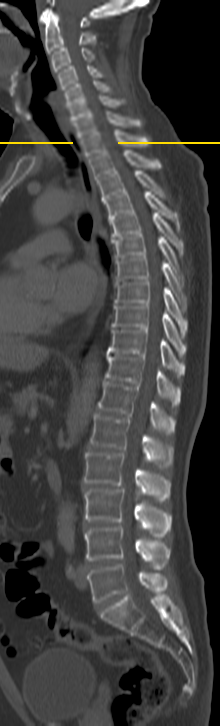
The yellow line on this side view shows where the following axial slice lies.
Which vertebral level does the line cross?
The line runs through the body of T1.
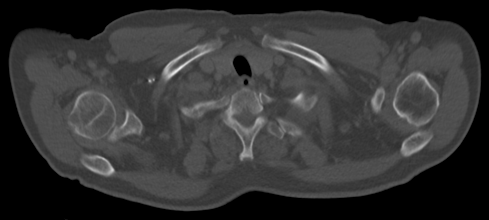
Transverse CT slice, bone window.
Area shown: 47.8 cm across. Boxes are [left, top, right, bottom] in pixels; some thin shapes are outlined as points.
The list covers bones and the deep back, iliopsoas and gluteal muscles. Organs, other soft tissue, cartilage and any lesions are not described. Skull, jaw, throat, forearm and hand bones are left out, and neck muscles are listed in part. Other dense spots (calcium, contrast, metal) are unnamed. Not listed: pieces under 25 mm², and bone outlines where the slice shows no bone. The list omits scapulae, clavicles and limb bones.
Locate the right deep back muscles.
At [213, 130, 239, 160].
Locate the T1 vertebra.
At [220, 89, 264, 160].
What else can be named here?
Left deep back muscles: [254, 134, 284, 160]
Right 1st rib: [182, 97, 226, 117]
Left 1st rib: [290, 93, 316, 109]
Part of T2: [268, 121, 283, 137]
Left 2nd rib: [277, 118, 301, 136]